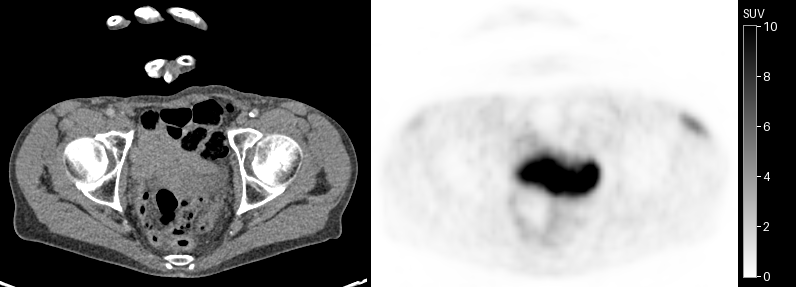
PET/CT with FDG, axial view; left: CT; right: PET, darker meaning more uptake.
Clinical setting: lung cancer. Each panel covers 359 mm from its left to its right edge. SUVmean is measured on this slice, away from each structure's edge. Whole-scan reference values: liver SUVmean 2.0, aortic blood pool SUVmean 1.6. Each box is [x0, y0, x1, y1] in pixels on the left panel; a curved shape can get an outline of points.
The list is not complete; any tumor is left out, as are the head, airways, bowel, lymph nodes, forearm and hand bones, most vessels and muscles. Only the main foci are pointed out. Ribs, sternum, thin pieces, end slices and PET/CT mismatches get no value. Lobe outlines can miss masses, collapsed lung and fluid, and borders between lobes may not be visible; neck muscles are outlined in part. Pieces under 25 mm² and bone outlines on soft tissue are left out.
Pelvis.
Outlined structures:
- Urinary bladder: [157, 163, 226, 187]; peak above SUV 10, the top of the scale
- Left external iliac or femoral artery: [249, 108, 258, 117]
- Right external iliac or femoral artery: [106, 109, 115, 116]
- Left external iliac or femoral vein: [237, 112, 248, 124]
- Right external iliac or femoral vein: [114, 114, 128, 127]
- Left gluteus maximus: outline 320,202 329,202 330,210 319,227 266,242 230,258 217,256 226,242 246,229 297,206; SUVmean 0.7
- Right gluteus maximus: outline 32,198 62,203 88,215 138,245 152,257 153,264 52,230 40,221 32,208; SUVmean 0.6
- Left gluteus medius: [310, 145, 344, 202]; SUVmean 0.6
- Right gluteus medius: [16, 132, 50, 199]; SUVmean 0.8
- Left gluteus minimus: [291, 137, 321, 194]; SUVmean 0.7
- Right gluteus minimus: outline 49,152 55,158 65,181 78,193 62,190 51,181 46,170 46,157; SUVmean 0.9
- Left iliopsoas: [253, 109, 293, 131]; SUVmean 0.9
- Right iliopsoas: [68, 106, 108, 130]; SUVmean 1.0
- Left hip bone around the acetabulum: [228, 128, 284, 214]; SUVmean 1.0
- Right hip bone around the acetabulum: [77, 131, 133, 210]; SUVmean 0.7
- Sacrum: [165, 255, 193, 267]
- Left femur: [251, 134, 301, 186]; SUVmean 0.4
- Right femur: [64, 136, 108, 182]; SUVmean 0.5
Increased uptake in or close to the urinary bladder lies at [143, 148, 229, 200]; peak above SUV 10, the top of the scale.
There is also increased uptake at [313, 119, 329, 131] (peak SUV 5.1 in this picture), outside the named organs.